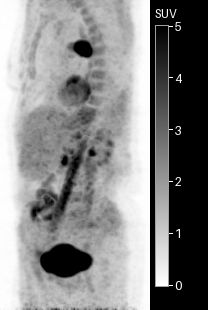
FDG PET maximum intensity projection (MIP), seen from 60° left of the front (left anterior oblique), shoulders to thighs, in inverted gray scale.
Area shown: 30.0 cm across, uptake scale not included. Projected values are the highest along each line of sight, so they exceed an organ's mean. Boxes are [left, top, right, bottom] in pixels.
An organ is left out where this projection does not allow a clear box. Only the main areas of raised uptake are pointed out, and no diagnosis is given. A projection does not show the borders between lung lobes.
Organs that stand out:
- Spleen: [92, 99, 127, 141]; around SUV 2.0 as projected
- Liver: [15, 107, 88, 183]; around SUV 2.2 as projected
- Left kidney: [85, 122, 118, 168]; peak above the display maximum of SUV 5
- Right kidney: [50, 125, 89, 183]; peak above the display maximum of SUV 5
- Bladder: [37, 242, 94, 283]; peak above the display maximum of SUV 5
A focus of increased uptake lies in the chest, near the midline, at [66, 38, 93, 58]; peak above the display maximum of SUV 5. An area of increased uptake lies over the right iliopsoas muscle, covering [55, 177, 73, 213]; peak above the display maximum of SUV 5.
Further areas of uptake project over the abdomen or pelvis at [30, 204, 44, 217], [43, 197, 54, 207], [60, 155, 69, 166], [44, 213, 52, 220] and [71, 169, 74, 175]; brightest of these: peak above the display maximum of SUV 5.